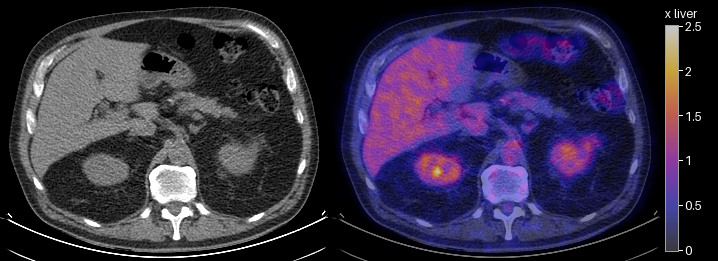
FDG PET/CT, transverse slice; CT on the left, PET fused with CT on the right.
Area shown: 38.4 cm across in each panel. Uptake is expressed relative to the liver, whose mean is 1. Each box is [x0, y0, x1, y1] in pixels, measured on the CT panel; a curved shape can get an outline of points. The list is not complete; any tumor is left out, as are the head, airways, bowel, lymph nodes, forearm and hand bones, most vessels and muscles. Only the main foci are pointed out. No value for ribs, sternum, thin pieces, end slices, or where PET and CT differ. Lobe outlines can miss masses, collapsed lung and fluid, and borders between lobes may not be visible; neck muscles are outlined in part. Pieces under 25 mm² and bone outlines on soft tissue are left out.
Abdomen.
Left adrenal: [189, 122, 205, 133]. Right adrenal at [127, 138, 133, 141]. Left kidney, [219, 142, 258, 174], about 1.1 x liver. Right kidney, [83, 155, 127, 184], about 1.3 x liver. Liver, [31, 38, 158, 175], mean uptake on this slice 1.1 times the whole liver's mean. Pancreas, [174, 92, 237, 118], about 0.6 x liver. Stomach with its contents [140, 51, 195, 88]: about 0.4 x liver. Aorta, [168, 140, 188, 164], about 0.9 x liver. IVC [128, 120, 155, 136]: about 0.9 x liver. The portal or splenic vein is at [106, 108, 127, 119] and [192, 112, 203, 119]. The left paraspinal muscles are at [182, 218, 237, 239], about 0.3 x liver. Right paraspinal muscles [114, 220, 171, 239]: about 0.3 x liver. The vertebrae (parts of two levels) are at [159, 165, 192, 173] and [150, 168, 195, 202] and outline 183,209 187,209 192,214 184,216 180,220 177,227 178,239 174,239 172,221 163,217 162,212 166,210 175,217. Right ribs: [33, 178, 41, 188] and [140, 208, 150, 217] and [84, 220, 98, 226]. Left ribs: [287, 76, 295, 90] and [297, 110, 302, 122] and [298, 160, 305, 173] and [195, 203, 209, 214] and [248, 213, 263, 221].
On PET there is increased uptake at [103, 168, 107, 174], in or next to the right kidney (peak above the display maximum of 2.5 x liver).